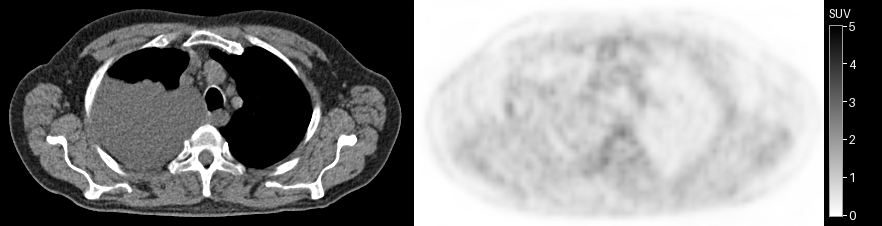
PET/CT with FDG, transverse slice; left: CT; right: PET, darker meaning more uptake.
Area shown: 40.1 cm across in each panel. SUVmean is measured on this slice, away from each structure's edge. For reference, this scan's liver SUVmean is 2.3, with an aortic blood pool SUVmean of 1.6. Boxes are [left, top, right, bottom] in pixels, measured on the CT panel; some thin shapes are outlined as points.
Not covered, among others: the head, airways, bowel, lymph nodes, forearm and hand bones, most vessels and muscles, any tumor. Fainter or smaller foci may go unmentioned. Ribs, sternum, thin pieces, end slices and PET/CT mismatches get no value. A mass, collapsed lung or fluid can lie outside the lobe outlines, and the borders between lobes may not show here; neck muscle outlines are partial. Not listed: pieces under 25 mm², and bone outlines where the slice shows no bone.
Chest.
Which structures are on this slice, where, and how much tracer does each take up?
On this slice:
Left lower lobe: [232, 151, 285, 167]
Left upper lobe: [212, 48, 309, 154]; SUVmean about 0.5, well below the liver
Right upper lobe: [109, 48, 188, 87]; SUVmean about 0.6, well below the liver
Left deep back muscles: [212, 172, 243, 196]; SUVmean about 1.0
Right deep back muscles: [164, 172, 200, 197]; SUVmean about 0.8
Left scapula: outline 342,135 353,135 356,140 352,145 344,145 339,151 335,164 321,175 323,191 321,196 312,197 311,191 307,187 284,188 267,185 270,181 283,186 313,182 322,170 334,161 337,142; SUVmean about 1.1
Right scapula: outline 49,136 62,136 66,140 69,161 96,184 112,186 126,183 130,189 118,186 103,191 97,197 87,197 85,193 89,184 86,177 67,163 60,144 48,142; SUVmean about 0.9
Sternum: [184, 30, 231, 52]
Vertebrae (parts of two levels): [192, 125, 220, 140] and outline 203,146 205,147 197,154 197,161 203,168 200,170 190,168 179,173 173,173 175,166 192,156 193,148 202,148 and [207, 148, 240, 175] and [200, 169, 214, 196]; SUVmean about 1.6
Right ribs: [140, 37, 159, 48] and outline 104,66 106,66 105,71 92,95 91,105 87,114 87,91 96,72 and [169, 145, 189, 169] and [98, 148, 123, 174]
Left ribs: [253, 38, 297, 74] and [306, 108, 319, 140] and [223, 143, 230, 158] and [273, 160, 297, 174]